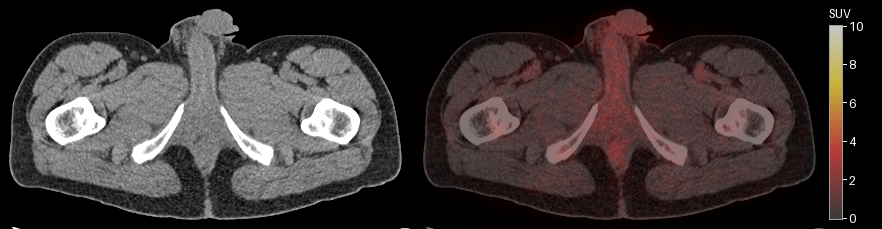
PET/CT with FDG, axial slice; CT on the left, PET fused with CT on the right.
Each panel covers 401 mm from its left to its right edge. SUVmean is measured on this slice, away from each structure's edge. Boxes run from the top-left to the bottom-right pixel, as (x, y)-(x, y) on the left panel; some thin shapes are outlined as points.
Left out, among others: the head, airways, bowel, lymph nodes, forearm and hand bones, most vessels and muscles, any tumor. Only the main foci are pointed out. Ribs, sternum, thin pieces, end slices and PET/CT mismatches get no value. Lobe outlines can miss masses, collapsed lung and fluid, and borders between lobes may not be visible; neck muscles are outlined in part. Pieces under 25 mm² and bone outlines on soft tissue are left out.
Pelvis.
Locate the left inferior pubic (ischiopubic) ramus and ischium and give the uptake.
Outline (221, 108) (227, 111) (246, 137) (271, 148) (273, 154) (268, 164) (261, 164) (243, 151) (229, 130); SUVmean 1.0.
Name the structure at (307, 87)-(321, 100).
Left iliopsoas.
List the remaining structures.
Left femur: (301, 98)-(359, 143); SUVmean 0.7
Right inferior pubic (ischiopubic) ramus and ischium: outline (180, 105) (181, 116) (161, 150) (151, 159) (137, 162) (132, 157) (135, 146) (156, 137) (169, 124); SUVmean 1.2
Right iliopsoas: (87, 86)-(98, 99)
Left gluteus maximus: (234, 150)-(366, 199); SUVmean 0.6
Right gluteus maximus: (37, 149)-(178, 194); SUVmean 0.5
Right femur: (45, 97)-(104, 144); SUVmean 0.7